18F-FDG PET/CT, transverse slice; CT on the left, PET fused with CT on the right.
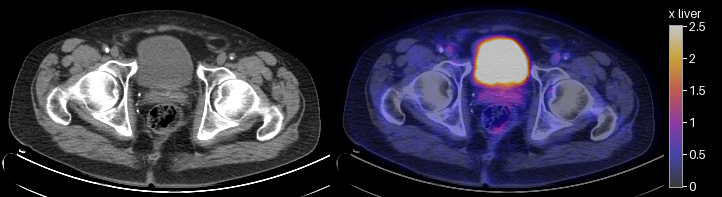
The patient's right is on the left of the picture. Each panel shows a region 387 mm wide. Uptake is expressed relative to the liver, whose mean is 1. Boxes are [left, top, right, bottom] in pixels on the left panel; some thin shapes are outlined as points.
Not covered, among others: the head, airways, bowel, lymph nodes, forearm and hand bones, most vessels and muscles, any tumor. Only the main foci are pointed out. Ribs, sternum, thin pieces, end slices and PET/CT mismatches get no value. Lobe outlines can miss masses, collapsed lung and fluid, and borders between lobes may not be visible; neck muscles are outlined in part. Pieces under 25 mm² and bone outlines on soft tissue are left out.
Pelvic level.
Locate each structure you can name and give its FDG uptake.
Outlined structures:
Urinary bladder: [137, 36, 192, 87]; peak above 2.5 times the liver's mean, the top of the scale
Left femoral artery: [228, 53, 235, 59]
Right external iliac or femoral artery: [103, 45, 108, 51]
Left external iliac or femoral vein: [215, 54, 226, 65]
Right external iliac or femoral vein: [110, 47, 118, 57]
Left gluteus maximus: [173, 132, 294, 170]; mean uptake 0.2 times the liver's
Right gluteus maximus: [45, 122, 136, 166]; mean uptake 0.3 times the liver's
Right gluteus medius: [38, 87, 44, 99]
Left iliopsoas: [234, 57, 263, 76]; mean uptake 0.3 times the liver's
Right iliopsoas: [72, 45, 101, 62]; mean uptake 0.4 times the liver's
Left hip bone around the acetabulum: [197, 65, 237, 140]; mean uptake 0.4 times the liver's
Right hip bone around the acetabulum: [93, 61, 136, 136]; mean uptake 0.4 times the liver's
Left femur: [215, 78, 282, 139]; mean uptake 0.1 times the liver's
Right femur: [47, 70, 118, 124]; mean uptake 0.2 times the liver's